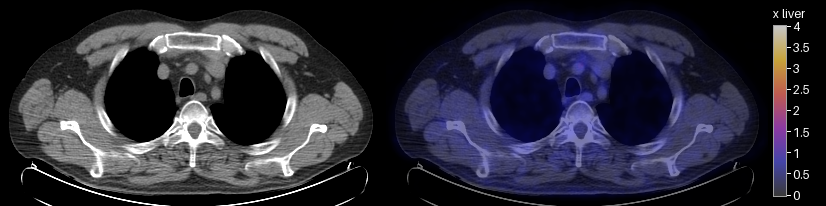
PET/CT with FDG, transverse slice; left: CT; right: fused PET/CT.
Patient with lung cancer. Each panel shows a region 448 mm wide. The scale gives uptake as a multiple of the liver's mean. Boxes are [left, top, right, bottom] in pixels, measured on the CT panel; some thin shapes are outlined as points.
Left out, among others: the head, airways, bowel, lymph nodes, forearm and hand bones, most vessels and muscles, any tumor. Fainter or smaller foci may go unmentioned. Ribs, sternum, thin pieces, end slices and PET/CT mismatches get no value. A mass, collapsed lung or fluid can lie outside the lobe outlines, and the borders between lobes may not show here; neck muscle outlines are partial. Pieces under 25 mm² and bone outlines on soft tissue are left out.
The slice passes through the chest.
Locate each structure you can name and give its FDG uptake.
Upper lobe of the left lung, [211, 54, 284, 144], about 0.2 x liver. Upper lobe of the right lung, [106, 50, 175, 140], about 0.3 x liver. The left paraspinal muscles are at [198, 145, 225, 169], about 0.5 x liver. Right paraspinal muscles [160, 144, 188, 169]: about 0.5 x liver. Left scapula at outline 313,124 322,124 326,129 314,131 307,142 293,153 289,159 291,174 286,175 277,162 259,162 268,158 283,157 293,151 307,139. Right scapula: outline 70,120 78,124 83,138 94,147 100,150 128,151 133,159 107,156 103,160 101,174 94,176 91,172 96,157 92,150 76,132 61,128 62,121. Sternum at [165, 32, 220, 50]. Vertebrae (parts of two levels) [180, 101, 206, 121] and [166, 121, 220, 146] and [190, 144, 196, 166]: about 0.6 x liver. Right ribs: [110, 49, 126, 71] and [98, 110, 111, 133] and outline 175,119 182,123 182,126 171,132 162,143 142,153 135,152 128,147 161,137 172,126. Left ribs: [260, 49, 279, 73] and [284, 98, 295, 124] and [206, 117, 219, 133] and [249, 141, 276, 154].